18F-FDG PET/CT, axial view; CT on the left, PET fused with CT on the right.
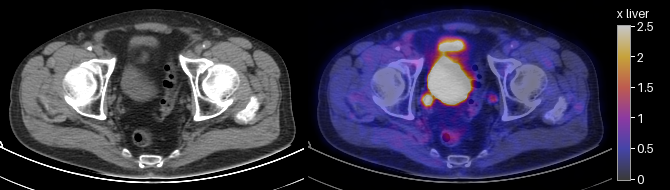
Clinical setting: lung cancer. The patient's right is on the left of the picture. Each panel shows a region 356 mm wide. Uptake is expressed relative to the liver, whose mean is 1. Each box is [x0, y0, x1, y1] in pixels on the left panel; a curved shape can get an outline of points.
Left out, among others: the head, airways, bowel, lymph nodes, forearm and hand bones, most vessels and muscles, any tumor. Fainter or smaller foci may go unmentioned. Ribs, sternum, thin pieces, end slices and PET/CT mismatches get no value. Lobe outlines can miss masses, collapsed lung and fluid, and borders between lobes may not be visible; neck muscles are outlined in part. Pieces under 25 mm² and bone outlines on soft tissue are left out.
Pelvis.
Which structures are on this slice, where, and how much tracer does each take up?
[{"structure": "urinary bladder", "location": "[121, 67, 149, 98]", "uptake": "peak above 2.5 times the liver's mean, the top of the scale"}, {"structure": "left femoral artery", "location": "[202, 41, 210, 48]"}, {"structure": "right external iliac or femoral artery", "location": "[84, 43, 92, 49]"}, {"structure": "left external iliac or femoral vein", "location": "[194, 45, 202, 54]"}, {"structure": "right external iliac or femoral vein", "location": "[93, 46, 102, 55]"}, {"structure": "left gluteus maximus", "location": "[182, 119, 276, 162]", "uptake": "mean uptake 0.3 times the liver's"}, {"structure": "right gluteus maximus", "location": "[29, 121, 125, 164]", "uptake": "mean uptake 0.5 times the liver's"}, {"structure": "left gluteus medius", "location": "[254, 114, 262, 120]"}, {"structure": "right gluteus medius", "location": "[20, 79, 51, 120]", "uptake": "mean uptake 0.5 times the liver's"}, {"structure": "left gluteus minimus", "location": "[249, 86, 253, 93]"}, {"structure": "right gluteus minimus", "location": "[43, 91, 70, 113]"}, {"structure": "left iliopsoas", "location": "[206, 42, 241, 61]", "uptake": "mean uptake 0.4 times the liver's"}, {"structure": "right iliopsoas", "location": "[53, 45, 89, 61]", "uptake": "mean uptake 0.6 times the liver's"}, {"structure": "left ilium, acetabulum and superior pubic ramus", "location": "[180, 56, 231, 120]", "uptake": "mean uptake 0.4 times the liver's"}, {"structure": "right hip bone around the acetabulum", "location": "[67, 59, 114, 119]", "uptake": "mean uptake 0.5 times the liver's"}, {"structure": "sacrum", "location": "outline 124,149 130,154 140,156 155,155 165,158 176,150 179,154 163,160 160,166 157,165 158,162 153,164 143,162 141,167 137,160 129,159 122,153"}, {"structure": "left femur", "location": "[203, 64, 239, 101] and [238, 98, 255, 120]", "uptake": "mean uptake 0.2 times the liver's"}, {"structure": "right femur", "location": "[63, 68, 96, 100]", "uptake": "mean uptake 0.3 times the liver's"}]
Increased uptake in or close to the urinary bladder lies at [114, 40, 163, 105]; peak above 2.5 times the liver's mean, the top of the scale.